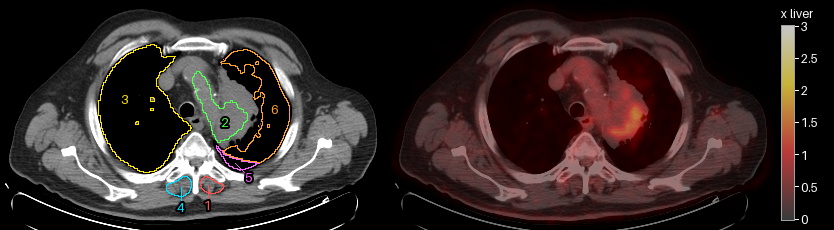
PET/CT with FDG, axial slice; left: CT; right: fused PET/CT.
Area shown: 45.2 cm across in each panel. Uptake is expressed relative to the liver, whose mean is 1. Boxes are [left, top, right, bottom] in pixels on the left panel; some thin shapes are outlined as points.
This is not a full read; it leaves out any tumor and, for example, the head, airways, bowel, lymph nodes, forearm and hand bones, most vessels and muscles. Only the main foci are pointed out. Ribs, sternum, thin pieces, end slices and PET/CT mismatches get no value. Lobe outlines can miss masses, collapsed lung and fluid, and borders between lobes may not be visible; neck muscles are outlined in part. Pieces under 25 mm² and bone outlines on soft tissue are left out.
The slice passes through the chest.
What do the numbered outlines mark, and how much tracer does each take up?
1: left deep back muscles, mean uptake 0.4 times the liver's
2: aorta, mean uptake 0.9 times the liver's
3: right upper lobe, mean uptake 0.2 times the liver's
4: right deep back muscles, mean uptake 0.3 times the liver's
5: left lower lobe
6: left upper lobe, mean uptake 0.2 times the liver's
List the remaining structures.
Left scapula: outline 321,138 330,140 331,145 320,148 309,163 293,173 291,183 296,189 287,190 275,184 260,187 263,179 284,176 308,162
Right scapula: outline 70,146 74,147 83,168 110,185 133,190 135,196 109,199 109,188 101,180 84,171 73,156 63,155 62,149
Sternum: [173, 37, 217, 50]
Vertebrae (parts of two levels): [180, 133, 209, 155] and [167, 161, 193, 181] and [197, 162, 223, 181] and [192, 174, 198, 192]; mean uptake 0.6 times the liver's
Right ribs: [111, 42, 136, 63] and [90, 107, 104, 152] and outline 177,151 180,152 181,159 163,179 135,182 124,175 155,173 172,162
Left ribs: outline 275,66 288,80 292,89 292,96 288,95 281,86 274,68 and outline 293,124 296,126 294,138 288,149 278,158 279,149 and outline 210,153 223,167 246,177 246,179 238,180 226,177 214,166 209,155